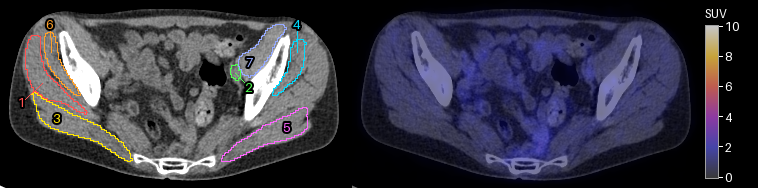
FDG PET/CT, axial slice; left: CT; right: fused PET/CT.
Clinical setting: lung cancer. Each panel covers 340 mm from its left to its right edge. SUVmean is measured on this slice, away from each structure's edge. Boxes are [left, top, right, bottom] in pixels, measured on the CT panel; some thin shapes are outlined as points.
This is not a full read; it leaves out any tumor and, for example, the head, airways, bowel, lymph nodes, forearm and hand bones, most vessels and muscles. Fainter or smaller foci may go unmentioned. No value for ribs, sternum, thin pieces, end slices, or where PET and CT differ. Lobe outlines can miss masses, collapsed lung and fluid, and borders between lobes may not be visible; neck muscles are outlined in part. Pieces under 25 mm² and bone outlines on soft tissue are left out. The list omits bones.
The slice passes through the pelvis.
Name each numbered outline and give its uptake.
1: right gluteus medius, SUVmean about 0.9
2: left iliac vein
3: right gluteus maximus, SUVmean about 0.6
4: left gluteus minimus, SUVmean about 0.9
5: left gluteus maximus, SUVmean about 0.7
6: right gluteus minimus, SUVmean about 0.9
7: left iliopsoas, SUVmean about 0.9
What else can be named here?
Right iliac artery: [108, 50, 115, 58]
Right iliac vein: [110, 58, 120, 72]
Left gluteus medius: outline 308,39 317,44 323,55 321,91 304,106 262,118 275,99 307,72 305,41; SUVmean about 0.9
Right iliopsoas: [61, 19, 107, 72]; SUVmean about 0.9